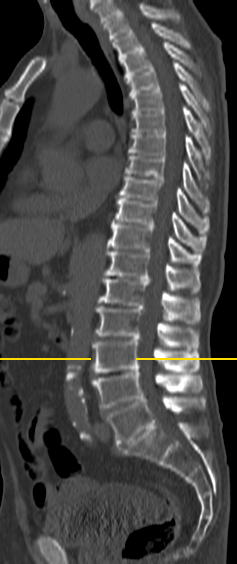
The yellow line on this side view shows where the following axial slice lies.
The slice is at L3.
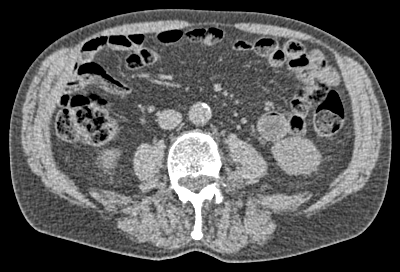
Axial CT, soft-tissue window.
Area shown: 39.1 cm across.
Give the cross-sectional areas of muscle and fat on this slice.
Skeletal muscle: 192 cm², mean density 18 HU
Subcutaneous fat: 157 cm²
Visceral fat: 225 cm²